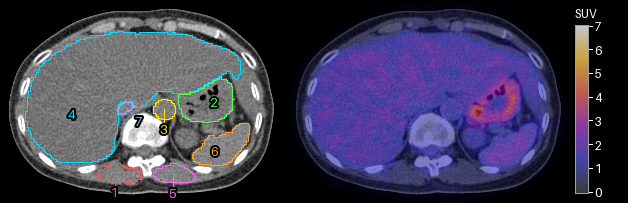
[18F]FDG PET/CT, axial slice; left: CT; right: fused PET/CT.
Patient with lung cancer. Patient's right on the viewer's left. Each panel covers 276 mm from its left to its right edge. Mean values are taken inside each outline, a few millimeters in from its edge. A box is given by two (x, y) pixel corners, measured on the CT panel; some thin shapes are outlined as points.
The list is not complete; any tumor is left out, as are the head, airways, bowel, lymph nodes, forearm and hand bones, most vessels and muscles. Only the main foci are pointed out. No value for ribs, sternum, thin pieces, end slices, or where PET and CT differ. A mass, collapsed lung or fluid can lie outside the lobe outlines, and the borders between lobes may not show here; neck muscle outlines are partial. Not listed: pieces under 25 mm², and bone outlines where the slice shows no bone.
The slice passes through the abdomen.
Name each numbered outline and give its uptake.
1: right paraspinal muscles, mean SUV 0.7
2: stomach with its contents, mean SUV 2.8; within 1 cm of its outline or inside it: SUV up to 4.3 here
3: aorta, mean SUV 1.4
4: liver, mean SUV 1.8
5: left paraspinal muscles, mean SUV 0.6
6: spleen, mean SUV 2.0
7: IVC
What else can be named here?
Left kidney: (175, 128)-(197, 148)
Portal or splenic vein: (204, 126)-(221, 133)
Vertebrae (parts of two levels): (123, 114)-(165, 144) and (134, 141)-(153, 146) and (154, 156)-(164, 163) and (128, 157)-(135, 166) and (131, 159)-(161, 175)
Right ribs: (35, 49)-(50, 62) and (21, 79)-(29, 93) and (18, 115)-(24, 133) and (39, 152)-(54, 165) and (78, 166)-(94, 171)
Left ribs: (242, 52)-(255, 67) and (252, 83)-(258, 98) and (256, 112)-(261, 131) and (235, 149)-(248, 164) and (195, 166)-(211, 171)